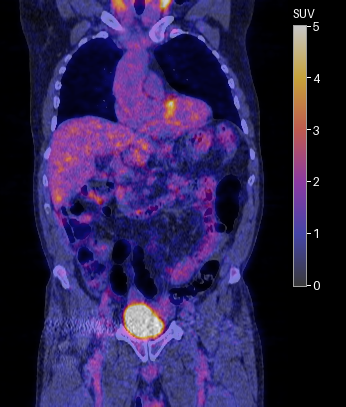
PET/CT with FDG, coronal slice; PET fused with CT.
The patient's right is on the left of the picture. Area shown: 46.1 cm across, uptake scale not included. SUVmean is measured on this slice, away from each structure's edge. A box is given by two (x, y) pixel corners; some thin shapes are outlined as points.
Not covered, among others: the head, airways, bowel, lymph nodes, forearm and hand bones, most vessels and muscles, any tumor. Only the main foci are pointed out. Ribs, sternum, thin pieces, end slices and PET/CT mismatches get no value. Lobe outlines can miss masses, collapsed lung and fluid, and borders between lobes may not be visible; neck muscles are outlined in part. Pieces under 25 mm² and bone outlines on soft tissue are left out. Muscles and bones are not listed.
The plane lies in the middle of the trunk.
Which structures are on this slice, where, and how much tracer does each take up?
Urinary bladder, (126, 315)-(163, 338), peak above SUV 5, the top of the scale. Gallbladder: (93, 171)-(97, 175). Liver, (48, 116)-(155, 209) and (162, 143)-(170, 151), SUVmean 2.1. Left lower lobe: (235, 122)-(239, 127). The right middle lobe is at (57, 94)-(116, 121), SUVmean 0.4. The left upper lobe is at (155, 34)-(238, 121), SUVmean 0.4. Right upper lobe (60, 39)-(120, 97): SUVmean 0.4. Pancreas, (171, 173)-(184, 187) and (126, 188)-(133, 200), SUVmean 1.4. Stomach (185, 131)-(210, 158): SUVmean 1.6. The left thyroid lobe is at (145, 4)-(153, 25). Right thyroid lobe: (127, 6)-(134, 18) and (141, 11)-(144, 23). Myocardium outline (181, 94) (194, 96) (205, 101) (208, 107) (208, 115) (200, 127) (184, 130) (183, 132) (170, 132) (160, 125) (159, 120) (168, 120) (171, 124) (183, 128) (197, 122) (203, 113) (200, 105) (188, 98) (182, 98) (169, 108) (165, 108) (164, 101): SUVmean 2.1. Right atrium, (113, 103)-(151, 132), SUVmean 1.8. Left ventricle (157, 99)-(202, 127): SUVmean 2.2. Right ventricle (152, 122)-(170, 136): SUVmean 1.6. Aorta, (113, 47)-(155, 117), SUVmean 1.7. The left iliac or femoral artery is at (185, 302)-(194, 312). The right iliac or femoral artery is at (100, 293)-(108, 312). Left external iliac or femoral vein: (181, 308)-(189, 320). Right external iliac or femoral vein (104, 306)-(112, 322): SUVmean 1.2. Portal and splenic vein, (109, 156)-(133, 175) and (168, 184)-(175, 188), SUVmean 1.6. Pulmonary artery (143, 75)-(161, 97): SUVmean 1.4.
On PET there is increased uptake at (124, 304)-(162, 337), in or next to the urinary bladder (peak above SUV 5, the top of the scale).
A focus of increased uptake lies in the lower neck, left of the midline, at (159, 0)-(170, 10); peak above SUV 5, the top of the scale. Focal uptake in the lower neck, right of the midline, at (112, 0)-(124, 8): peak SUV 3.9 in this picture. There is a focus of increased uptake in the lower neck, near the midline (peak SUV 3.1 in this picture), at (145, 0)-(148, 1).